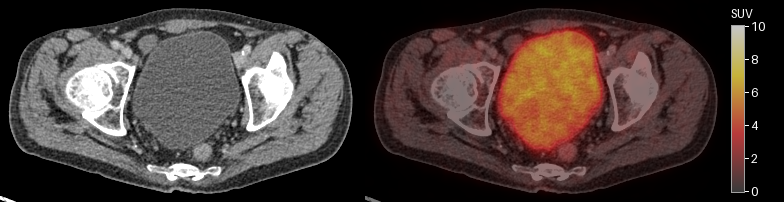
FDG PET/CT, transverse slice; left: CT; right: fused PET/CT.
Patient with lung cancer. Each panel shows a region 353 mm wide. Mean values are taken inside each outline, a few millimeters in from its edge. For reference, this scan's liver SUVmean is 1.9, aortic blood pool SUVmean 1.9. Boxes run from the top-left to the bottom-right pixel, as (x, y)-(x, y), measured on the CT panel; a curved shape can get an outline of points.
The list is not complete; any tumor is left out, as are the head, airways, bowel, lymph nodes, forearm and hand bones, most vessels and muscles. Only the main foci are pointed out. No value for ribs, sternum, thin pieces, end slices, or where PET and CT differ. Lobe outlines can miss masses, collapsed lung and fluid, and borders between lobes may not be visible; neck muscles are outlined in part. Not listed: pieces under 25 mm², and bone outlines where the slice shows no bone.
Pelvis.
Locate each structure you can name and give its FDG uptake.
Urinary bladder, (134, 31)-(238, 140), peak SUV 6.8 in this picture. The left external iliac or femoral artery is at (243, 44)-(251, 54). Right external iliac or femoral artery: (111, 40)-(120, 48). Left external iliac or femoral vein: (234, 51)-(245, 68). Right external iliac or femoral vein: (121, 46)-(131, 57). The left gluteus maximus is at outline (331, 114) (330, 130) (317, 147) (271, 160) (244, 173) (229, 173) (232, 163) (243, 155) (271, 141) (304, 134), SUVmean 0.7. Right gluteus maximus, outline (31, 117) (44, 128) (87, 138) (119, 152) (136, 161) (147, 173) (135, 173) (85, 154) (40, 144) (29, 131), SUVmean 0.6. The left gluteus medius is at outline (317, 55) (324, 55) (336, 69) (337, 91) (333, 110) (313, 127) (278, 134) (283, 124) (290, 123) (302, 113) (317, 90) (320, 83) (320, 74) (314, 67), SUVmean 0.8. The right gluteus medius is at (26, 66)-(60, 127), SUVmean 0.8. The left gluteus minimus is at outline (300, 52) (307, 52) (311, 57) (313, 82) (293, 116) (275, 123) (297, 83), SUVmean 0.8. The right gluteus minimus is at outline (48, 81) (53, 81) (60, 96) (79, 114) (80, 120) (74, 119) (58, 107) (46, 90). Left iliopsoas (249, 34)-(294, 63): SUVmean 1.1. Right iliopsoas, (78, 38)-(114, 60), SUVmean 1.1. Left ilium and acetabulum (241, 52)-(293, 130): SUVmean 0.8. The right ilium and acetabulum are at (83, 61)-(134, 136), SUVmean 0.9. The sacrum is at (148, 163)-(220, 179), SUVmean 0.8. The right femur is at (65, 66)-(113, 111), SUVmean 0.5.